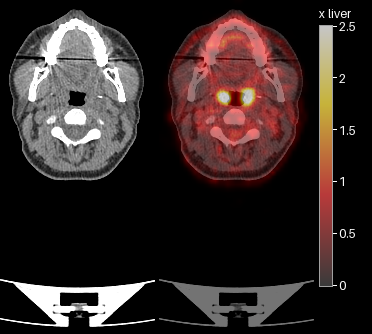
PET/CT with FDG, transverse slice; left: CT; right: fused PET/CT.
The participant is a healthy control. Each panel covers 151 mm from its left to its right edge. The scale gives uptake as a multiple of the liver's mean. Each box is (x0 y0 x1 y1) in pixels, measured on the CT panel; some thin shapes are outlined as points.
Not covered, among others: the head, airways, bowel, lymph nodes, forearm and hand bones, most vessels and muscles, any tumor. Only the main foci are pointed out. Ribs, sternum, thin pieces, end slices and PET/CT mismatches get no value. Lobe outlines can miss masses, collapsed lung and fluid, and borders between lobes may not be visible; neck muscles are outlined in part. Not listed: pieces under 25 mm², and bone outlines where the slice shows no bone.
Level of the upper cervical spine.
Cervical vertebra at (64 108 85 123) and (47 116 54 123) and outline 54,128 60,128 63,135 72,142 80,141 92,130 99,136 85,143 69,144 67,146 52,133.
There is a focus of increased uptake at the level of the upper neck, near the midline, in front of the spine (peak above 2.5 times the liver's mean, the top of the scale), at (58 90 71 104). Focal uptake at the level of the upper neck, left of the midline, in front of the spine, at (81 88 95 105): peak above 2.5 times the liver's mean, the top of the scale.